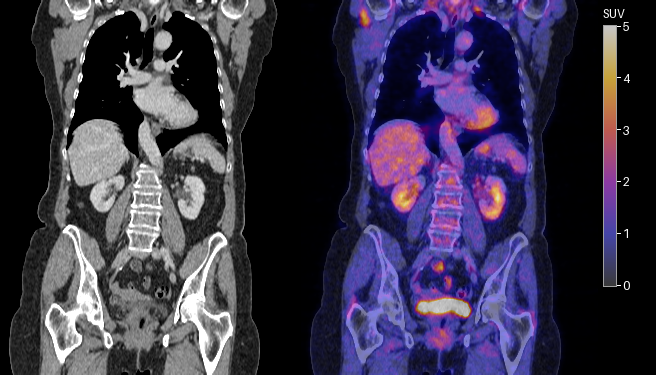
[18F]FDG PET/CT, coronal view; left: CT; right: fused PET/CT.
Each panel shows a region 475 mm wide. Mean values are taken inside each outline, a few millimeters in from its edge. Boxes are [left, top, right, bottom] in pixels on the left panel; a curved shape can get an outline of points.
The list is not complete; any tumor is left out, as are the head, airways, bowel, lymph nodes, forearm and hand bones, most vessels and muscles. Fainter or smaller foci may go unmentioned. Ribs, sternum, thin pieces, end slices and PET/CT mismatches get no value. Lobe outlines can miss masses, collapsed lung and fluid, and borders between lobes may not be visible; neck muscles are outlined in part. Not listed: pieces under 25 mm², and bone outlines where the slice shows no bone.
The plane lies in the middle of the trunk.
Right adrenal gland at [126, 156, 128, 162]. The urinary bladder is at outline 139,296 148,296 156,306 165,307 165,314 162,314 160,309 153,305 147,306 142,303 137,303 135,300, peak over SUV 5, where the scale ends. Left kidney, [178, 176, 205, 218], SUVmean about 2.9. The right kidney is at [90, 174, 123, 211], SUVmean about 2.9. Liver [67, 120, 128, 185]: SUVmean about 2.4. Left lower lobe, [189, 105, 226, 149] and [157, 129, 187, 155], SUVmean about 0.4. Right lower lobe [67, 88, 140, 143] and [126, 127, 137, 155]: SUVmean about 0.3. Right middle lobe at [91, 82, 125, 95]. Left upper lobe, [163, 13, 219, 106], SUVmean about 0.4. Right upper lobe [79, 11, 142, 89]: SUVmean about 0.4. Pancreas: [190, 167, 193, 171]. The spleen is at [173, 135, 224, 173], SUVmean about 1.9. Myocardium, [166, 97, 198, 128], SUVmean about 2.6. Left atrium, [135, 82, 175, 117], SUVmean about 1.4. Left ventricle [168, 103, 187, 121]: SUVmean about 2.6. Aorta, [138, 122, 160, 166] and [155, 32, 170, 50], SUVmean about 1.7. The left iliac artery is at [160, 247, 174, 271], SUVmean about 1.3. Left iliac vein: [151, 246, 159, 258] and [170, 272, 175, 282]. Right iliac vein [110, 247, 128, 269]: SUVmean about 1.0. Pulmonary artery [122, 69, 151, 85] and [154, 60, 165, 70]: SUVmean about 1.5. The left gluteus medius is at [218, 247, 233, 306], SUVmean about 1.0. The right gluteus medius is at [41, 234, 70, 306], SUVmean about 1.0. Left gluteus minimus, [206, 261, 217, 308], SUVmean about 0.9. Right gluteus minimus, outline 74,259 78,262 78,269 80,270 76,295 74,299 58,305 59,300 65,297 70,288, SUVmean about 0.9. The left psoas is at [162, 191, 183, 254], SUVmean about 1.2. Left iliopsoas [180, 238, 208, 276]: SUVmean about 0.9. Right psoas [106, 186, 130, 241]: SUVmean about 1.0. Right iliopsoas, [81, 231, 102, 267], SUVmean about 0.8. Left ilium and acetabulum outline 215,232 220,232 224,236 226,245 221,246 215,253 207,268 205,282 203,283 203,297 205,299 187,303 181,309 184,320 179,318 174,321 175,309 185,279 206,258 209,240: SUVmean about 0.9. The left inferior pubic (ischiopubic) ramus and ischium are at [162, 334, 168, 346]. Right ilium and acetabulum outline 66,225 74,225 76,227 80,236 81,250 95,272 95,288 97,289 101,307 101,329 97,323 88,320 86,314 89,310 88,307 79,305 77,301 81,266 70,236 62,231: SUVmean about 0.9. Right ischium at [104, 332, 111, 348]. Left clavicle: [196, 0, 201, 1]. Right clavicle at [106, 0, 111, 1]. Left femur [181, 298, 231, 374]: SUVmean about 0.7. The right femur is at [45, 300, 91, 363], SUVmean about 0.7. The left humerus is at [221, 0, 247, 18], SUVmean about 0.6. The right humerus is at [65, 0, 90, 14], SUVmean about 0.6. Right scapula: [73, 15, 84, 20] and [95, 0, 98, 3]. The vertebrae (parts of five levels) are at [153, 0, 156, 3] and [134, 171, 160, 186] and [131, 191, 161, 207] and [129, 210, 159, 230] and [126, 229, 158, 250], SUVmean about 1.8. Right ribs: [115, 9, 123, 14] and [98, 21, 104, 25] and [89, 30, 93, 35] and [84, 41, 87, 46] and [79, 52, 84, 63] and [77, 73, 81, 81] and [74, 90, 78, 98] and [70, 109, 74, 117] and [65, 129, 67, 134] and [63, 148, 65, 156] and [66, 174, 69, 179]. Left ribs: [185, 15, 193, 20] and [202, 26, 207, 29] and [211, 37, 215, 42] and [214, 51, 217, 57] and [216, 69, 219, 76] and [218, 84, 221, 93] and [220, 99, 223, 110] and [221, 120, 225, 126] and [227, 137, 230, 143] and [227, 163, 230, 171].
On PET there is increased uptake at [116, 298, 169, 316], in or next to the urinary bladder (peak over SUV 5, where the scale ends). On PET there is increased uptake at [195, 193, 198, 201], in or next to the left kidney (peak SUV 4.7 in this picture). On PET there is increased uptake at [98, 193, 101, 198] and [100, 201, 106, 205], in or next to the right kidney (highest among them: peak SUV 4.4 in this picture).
Focal uptake at the level of the lower neck or upper chest, 14 cm right of the midline, at [60, 11, 66, 23]: peak SUV 4.0 in this picture.